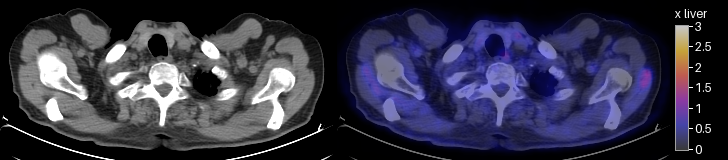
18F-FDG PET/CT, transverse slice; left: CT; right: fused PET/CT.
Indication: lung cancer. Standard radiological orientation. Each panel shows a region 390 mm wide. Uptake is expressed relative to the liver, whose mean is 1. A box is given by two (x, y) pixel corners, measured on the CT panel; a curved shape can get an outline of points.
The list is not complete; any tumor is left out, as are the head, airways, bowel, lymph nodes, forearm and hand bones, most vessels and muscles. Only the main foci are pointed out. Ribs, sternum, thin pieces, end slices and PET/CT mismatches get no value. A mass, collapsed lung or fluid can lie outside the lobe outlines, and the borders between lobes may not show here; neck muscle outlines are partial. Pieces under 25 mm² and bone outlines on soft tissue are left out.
Lower neck and top of the chest.
On this slice:
Upper lobe of the left lung: (195, 73)-(218, 95)
Left lobe of the thyroid: (154, 30)-(174, 47)
Right lobe of the thyroid: (138, 30)-(153, 47)
Left paraspinal muscles: (169, 101)-(194, 123); about 0.4 x liver
Right paraspinal muscles: (132, 99)-(157, 120); about 0.4 x liver
Left clavicle: (202, 42)-(219, 59)
Right clavicle: (106, 45)-(124, 63)
Left humerus: (276, 67)-(291, 72)
Right humerus: (38, 52)-(65, 75)
Left scapula: (252, 69)-(294, 128); about 0.3 x liver
Right scapula: (41, 72)-(85, 98) and (46, 98)-(61, 120); about 0.3 x liver
Vertebrae (parts of two levels): (149, 63)-(177, 81) and outline (174, 78) (188, 95) (186, 98) (176, 99) (167, 107) (161, 125) (161, 110) (153, 97) (146, 96) (136, 100) (130, 97) (152, 81) (161, 82)
Right ribs: (111, 73)-(130, 84) and (119, 84)-(138, 96)
Left ribs: (212, 67)-(225, 78) and (181, 77)-(189, 85) and (218, 89)-(235, 99)